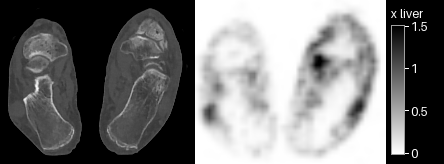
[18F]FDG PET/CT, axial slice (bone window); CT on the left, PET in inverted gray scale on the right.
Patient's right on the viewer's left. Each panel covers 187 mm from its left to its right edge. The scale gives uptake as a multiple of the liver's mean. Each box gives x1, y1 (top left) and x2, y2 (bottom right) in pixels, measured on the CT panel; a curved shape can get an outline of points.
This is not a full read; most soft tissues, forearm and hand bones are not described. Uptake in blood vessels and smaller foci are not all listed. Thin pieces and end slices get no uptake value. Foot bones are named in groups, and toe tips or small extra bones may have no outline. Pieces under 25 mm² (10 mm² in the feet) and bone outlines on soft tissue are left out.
Ankle or foot level.
| Structure | Location | Uptake |
|---|---|---|
| left tarsal bones | x1=106 y1=18 x2=168 y2=147 | about 0.2 x liver outside the focus |
| right tarsal bones | x1=22 y1=32 x2=73 y2=149 | about 0.1 x liver |
There is a focus of increased uptake in the left ankle or foot, next to the left tarsal bones (peak above the display maximum of 1.5 x liver), at x1=115 y1=54 x2=135 y2=79. A focus of increased uptake lies in the left ankle or foot, next to the left tarsal bones, at x1=154 y1=97 x2=169 y2=121; up to 1.3 x liver. Focal uptake at the edge of the left tarsal bones, at x1=115 y1=28 x2=135 y2=51: up to 1.1 x liver. Focal uptake in the left ankle or foot, next to the left tarsal bones, at x1=168 y1=82 x2=174 y2=95: up to 1.0 x liver. A blood vessel, other physiologic uptake, inflammation or a lesion can look like this.